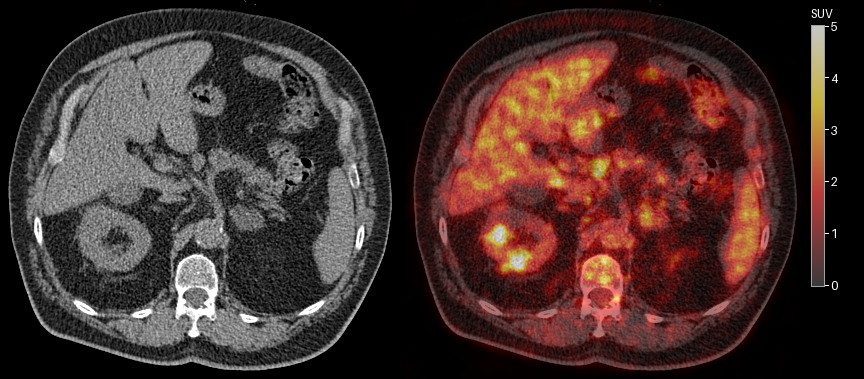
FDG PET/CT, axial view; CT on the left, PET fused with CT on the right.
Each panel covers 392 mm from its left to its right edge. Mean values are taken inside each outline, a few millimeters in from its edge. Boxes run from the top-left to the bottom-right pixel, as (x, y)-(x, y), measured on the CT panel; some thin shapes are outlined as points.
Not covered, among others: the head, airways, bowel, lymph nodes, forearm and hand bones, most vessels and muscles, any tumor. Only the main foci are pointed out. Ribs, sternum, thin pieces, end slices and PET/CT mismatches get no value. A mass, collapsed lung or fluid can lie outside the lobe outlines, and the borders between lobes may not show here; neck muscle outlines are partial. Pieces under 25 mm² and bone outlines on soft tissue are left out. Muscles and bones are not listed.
Abdominal level.
| Structure | Location | Uptake |
|---|---|---|
| left adrenal | (231, 208)-(254, 230) | - |
| right kidney | (78, 204)-(151, 271) | mean SUV 2.5 |
| liver | (43, 40)-(211, 214) | mean SUV 2.3 |
| pancreas | (208, 148)-(280, 196) and (192, 154)-(205, 170) | mean SUV 1.6 |
| spleen | (314, 168)-(354, 282) | mean SUV 2.3 |
| stomach with its contents | (186, 84)-(225, 116) | mean SUV 0.8; in or next to it: SUV up to 4.1 here |
| aorta | (194, 218)-(222, 247) | mean SUV 1.9 |
| IVC | (160, 186)-(182, 202) | - |
| portal or splenic vein | (154, 157)-(174, 171) and (248, 186)-(276, 207) | - |
Increased uptake in or close to the right kidney lies at (85, 226)-(99, 243) and (105, 253)-(121, 268); brightest of these: peak above the display maximum of SUV 5.
There is also increased uptake at (190, 166)-(196, 175) (SUV up to 4.7 here).